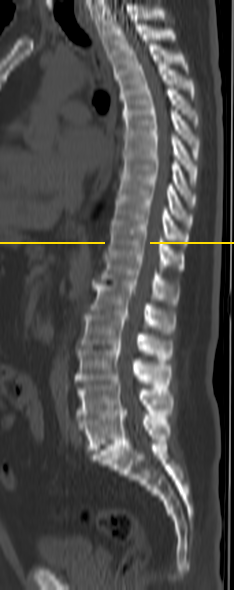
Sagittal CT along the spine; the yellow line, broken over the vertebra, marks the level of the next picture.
Level: T11.
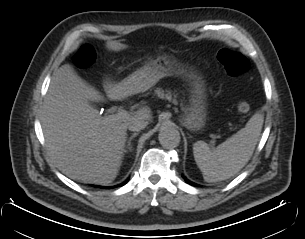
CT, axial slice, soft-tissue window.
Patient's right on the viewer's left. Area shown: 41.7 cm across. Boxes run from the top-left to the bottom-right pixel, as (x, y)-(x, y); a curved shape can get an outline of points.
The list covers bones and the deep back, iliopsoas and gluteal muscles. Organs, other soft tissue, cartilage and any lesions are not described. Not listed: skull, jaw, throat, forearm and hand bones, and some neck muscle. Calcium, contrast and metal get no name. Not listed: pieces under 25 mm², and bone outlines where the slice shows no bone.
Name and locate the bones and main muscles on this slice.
The part of T10 is at (152, 198)-(156, 205). T11 vertebra at (133, 149)-(176, 194). Left 8th rib at (265, 80)-(270, 98). Left 9th rib at (259, 128)-(268, 149). Left 10th rib: (223, 173)-(245, 190). The left 11th rib is at outline (172, 170) (183, 183) (197, 189) (198, 191) (192, 193) (179, 188) (171, 179). Right 8th rib: (41, 75)-(49, 94). Right 9th rib at (35, 121)-(43, 143). Right 10th rib: outline (56, 172) (75, 183) (89, 194) (72, 188) (66, 184) (56, 174). Right 11th rib at outline (135, 172) (137, 172) (139, 179) (133, 188) (116, 194) (114, 192) (125, 186) (133, 178). The left deep back muscles are at (158, 192)-(200, 209). Right deep back muscles: (103, 192)-(150, 209).